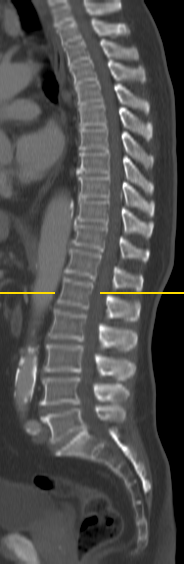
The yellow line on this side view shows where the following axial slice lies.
Level: L1.
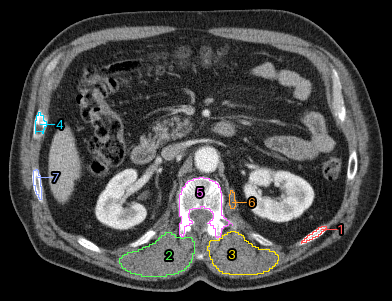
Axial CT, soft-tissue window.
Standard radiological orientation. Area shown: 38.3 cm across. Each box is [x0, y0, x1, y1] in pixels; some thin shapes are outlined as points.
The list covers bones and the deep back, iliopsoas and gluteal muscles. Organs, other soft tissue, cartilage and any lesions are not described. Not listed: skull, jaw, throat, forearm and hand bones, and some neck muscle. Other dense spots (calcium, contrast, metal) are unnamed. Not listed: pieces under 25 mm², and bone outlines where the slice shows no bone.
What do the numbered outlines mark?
1: left 11th rib
2: right deep back muscles
3: left deep back muscles
4: right 9th rib
5: L1 vertebra
6: left psoas
7: right 10th rib
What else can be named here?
Part of T12: [209, 227, 214, 234]
Left 10th rib: [347, 150, 355, 177]
Left 12th rib: [255, 235, 271, 245]
Right 11th rib: [78, 238, 98, 250]
Right 12th rib: [132, 231, 154, 245]